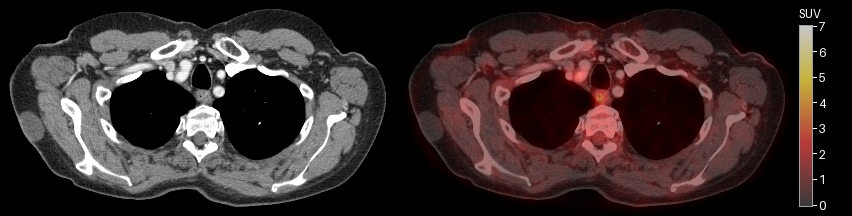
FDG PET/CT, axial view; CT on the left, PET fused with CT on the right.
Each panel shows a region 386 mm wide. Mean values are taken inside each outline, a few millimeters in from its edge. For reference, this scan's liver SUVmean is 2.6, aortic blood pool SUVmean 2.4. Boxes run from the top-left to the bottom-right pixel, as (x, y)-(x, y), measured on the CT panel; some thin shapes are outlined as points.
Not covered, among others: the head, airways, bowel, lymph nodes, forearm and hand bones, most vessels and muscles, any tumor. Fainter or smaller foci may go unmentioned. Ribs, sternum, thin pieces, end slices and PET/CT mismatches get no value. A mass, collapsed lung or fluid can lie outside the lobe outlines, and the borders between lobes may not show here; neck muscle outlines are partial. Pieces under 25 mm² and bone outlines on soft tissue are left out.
Chest.
Structures:
- Upper lobe of the left lung: (213, 70)-(303, 159); mean SUV 0.5, well below the liver
- Upper lobe of the right lung: (110, 70)-(194, 148); mean SUV 0.5, well below the liver
- Left paraspinal muscles: (204, 152)-(232, 172); mean SUV 0.8
- Right paraspinal muscles: (164, 149)-(195, 171); mean SUV 0.8
- Left clavicle: (217, 39)-(249, 62); mean SUV 1.2
- Right clavicle: (150, 41)-(186, 59); mean SUV 1.2
- Left scapula: outline (341, 112) (345, 114) (344, 117) (331, 125) (324, 146) (309, 162) (304, 172) (305, 179) (298, 184) (286, 184) (274, 189) (274, 183) (292, 180) (305, 168) (327, 135) (327, 118)
- Right scapula: outline (63, 98) (70, 98) (81, 111) (80, 134) (90, 154) (105, 169) (126, 176) (129, 183) (98, 168) (86, 173) (76, 166) (83, 152) (74, 133) (73, 121) (61, 106); mean SUV 1.1
- Vertebrae (parts of two levels): (189, 106)-(217, 115) and (187, 118)-(217, 136) and (183, 141)-(217, 160); mean SUV 1.9
- Right ribs: (116, 72)-(140, 83) and (96, 87)-(109, 105) and (101, 119)-(118, 142) and (176, 120)-(184, 132)
- Left ribs: (256, 66)-(286, 75) and (300, 84)-(312, 97) and (298, 116)-(312, 143) and (218, 122)-(223, 132)